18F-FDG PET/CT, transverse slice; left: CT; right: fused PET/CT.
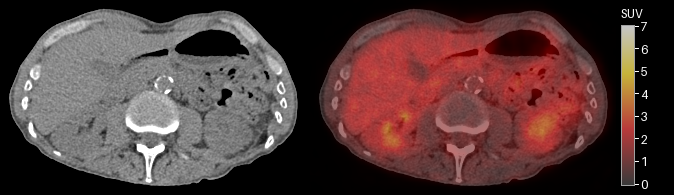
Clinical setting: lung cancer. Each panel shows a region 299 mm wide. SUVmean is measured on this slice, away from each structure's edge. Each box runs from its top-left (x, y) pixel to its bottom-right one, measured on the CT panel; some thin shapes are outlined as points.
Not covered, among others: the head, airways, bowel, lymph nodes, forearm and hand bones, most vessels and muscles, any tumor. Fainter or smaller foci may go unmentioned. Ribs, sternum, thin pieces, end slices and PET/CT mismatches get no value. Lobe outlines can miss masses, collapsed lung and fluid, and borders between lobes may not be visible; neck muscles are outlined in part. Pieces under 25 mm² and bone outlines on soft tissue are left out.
The slice passes through the abdomen.
On this slice:
Gallbladder: (93, 60) to (110, 74)
Left kidney: (205, 111) to (250, 150); SUVmean about 2.6, above the liver
Right kidney: (53, 107) to (101, 151); SUVmean about 2.6, above the liver
Liver: (31, 27) to (190, 134); SUVmean about 2.2
Stomach: (170, 29) to (250, 68); SUVmean about 1.1, below the liver
Aorta: (154, 75) to (173, 91); SUVmean about 1.4, below the liver
Inferior vena cava: (126, 80) to (145, 91)
Left deep back muscles: (154, 154) to (209, 183); SUVmean about 0.8
Right deep back muscles: (96, 152) to (142, 180); SUVmean about 0.8
Left psoas: (180, 107) to (199, 143); SUVmean about 1.0
Right psoas: (106, 107) to (124, 143); SUVmean about 1.1
Vertebra: (126, 120) to (178, 133) and outline (137, 144) (148, 149) (162, 144) (162, 151) (155, 155) (150, 166) (150, 180) (146, 180) (145, 155) (137, 150)
Right ribs: (25, 80) to (32, 90) and (22, 97) to (27, 108) and (28, 121) to (35, 136)
Left ribs: (277, 81) to (284, 93) and (280, 98) to (286, 106) and (276, 112) to (281, 122) and (265, 135) to (273, 147)